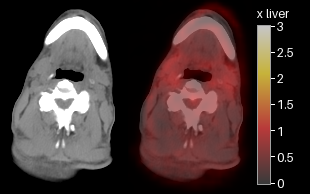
[18F]FDG PET/CT, axial slice; CT on the left, PET fused with CT on the right.
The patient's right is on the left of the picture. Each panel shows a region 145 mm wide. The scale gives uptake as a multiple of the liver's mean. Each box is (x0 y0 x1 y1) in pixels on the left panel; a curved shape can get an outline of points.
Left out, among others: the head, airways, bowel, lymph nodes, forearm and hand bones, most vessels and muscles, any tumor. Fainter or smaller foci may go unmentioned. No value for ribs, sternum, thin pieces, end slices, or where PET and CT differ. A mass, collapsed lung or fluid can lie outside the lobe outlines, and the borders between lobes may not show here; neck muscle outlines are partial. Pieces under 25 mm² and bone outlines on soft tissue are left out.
Level of the middle cervical spine.
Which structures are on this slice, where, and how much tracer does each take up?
The cervical vertebrae (parts of three levels) are at (58 80 72 88) and (40 89 87 117) and (56 115 70 129).